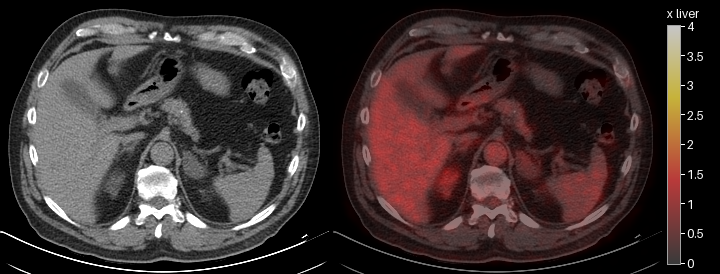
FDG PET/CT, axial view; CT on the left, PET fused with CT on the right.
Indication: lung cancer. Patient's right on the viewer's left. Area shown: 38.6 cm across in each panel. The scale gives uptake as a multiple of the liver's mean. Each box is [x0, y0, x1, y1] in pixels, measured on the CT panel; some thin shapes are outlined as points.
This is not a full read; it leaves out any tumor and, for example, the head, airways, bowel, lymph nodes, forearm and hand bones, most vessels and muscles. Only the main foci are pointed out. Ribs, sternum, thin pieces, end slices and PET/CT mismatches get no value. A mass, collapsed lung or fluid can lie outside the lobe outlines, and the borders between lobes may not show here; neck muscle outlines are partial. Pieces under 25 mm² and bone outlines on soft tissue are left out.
The slice passes through the abdomen.
| Structure | Location | Uptake |
|---|---|---|
| left adrenal | [184, 152, 203, 176] | - |
| right adrenal | [119, 142, 137, 153] | - |
| gallbladder | [64, 81, 96, 112] | - |
| right kidney | [111, 176, 121, 191] | - |
| liver | [35, 48, 123, 223] and [109, 46, 146, 75] | mean uptake on this slice 1.0 times the whole liver's mean |
| pancreas | [163, 98, 194, 133] | about 0.5 x liver |
| spleen | [213, 148, 273, 221] | about 0.7 x liver |
| stomach with its contents | [131, 56, 186, 103] and [188, 62, 229, 95] | about 0.5 x liver |
| aorta | [151, 142, 173, 165] | about 0.9 x liver |
| IVC | [122, 131, 144, 143] | - |
| portal or splenic vein | [101, 116, 136, 130] and [223, 157, 237, 171] | about 0.6 x liver |
| left paraspinal muscles | [163, 220, 217, 248] | about 0.2 x liver |
| right paraspinal muscles | [102, 220, 154, 245] | about 0.2 x liver |
| vertebrae (parts of three levels) | [144, 166, 164, 171] and [138, 178, 176, 199] and [136, 205, 183, 224] and [155, 225, 160, 236] | - |
| right ribs | [37, 71, 47, 87] and [28, 108, 35, 124] and [30, 146, 36, 165] and [45, 198, 76, 225] and [112, 217, 128, 228] | - |
| left ribs | [284, 70, 296, 82] and [297, 115, 304, 130] and [289, 157, 297, 174] and outline 273,205 273,209 259,221 237,230 233,229 247,223 and [186, 214, 204, 227] | - |